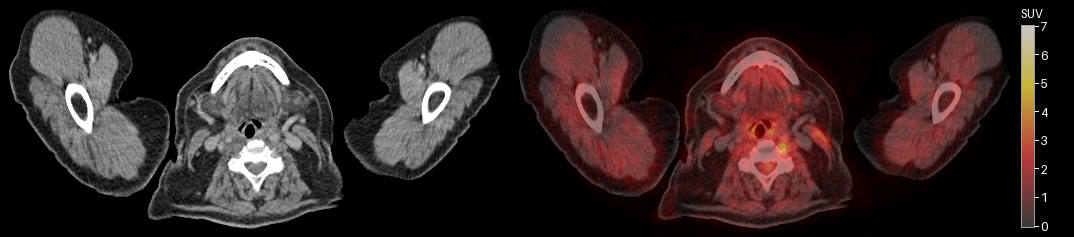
[18F]FDG PET/CT, axial slice; CT on the left, PET fused with CT on the right.
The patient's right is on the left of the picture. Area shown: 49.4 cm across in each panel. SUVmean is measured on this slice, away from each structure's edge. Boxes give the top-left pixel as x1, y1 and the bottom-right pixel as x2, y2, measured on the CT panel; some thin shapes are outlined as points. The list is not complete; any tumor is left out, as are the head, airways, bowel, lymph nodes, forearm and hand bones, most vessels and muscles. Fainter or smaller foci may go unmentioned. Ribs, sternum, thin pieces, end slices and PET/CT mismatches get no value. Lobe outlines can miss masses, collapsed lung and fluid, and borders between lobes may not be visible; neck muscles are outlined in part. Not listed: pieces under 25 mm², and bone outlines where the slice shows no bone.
Level of the middle cervical spine.
[{"structure": "left humerus", "location": "x1=422 y1=82 x2=450 y2=123", "uptake": "SUVmean 1.1"}, {"structure": "right humerus", "location": "x1=66 y1=82 x2=93 y2=133", "uptake": "SUVmean 0.9"}, {"structure": "cervical vertebrae (parts of two levels)", "location": "x1=248 y1=140 x2=264 y2=148 and outline 245,148 251,155 261,154 267,148 271,158 281,157 281,170 266,174 257,191 244,173 231,170 228,165 231,158 239,160 242,157 240,152", "uptake": "SUVmean 1.6"}]
Focal uptake at the level of the middle of the neck, left of the midline, next to the spine, at x1=268 y1=141 x2=278 y2=154: peak SUV 4.2 in this picture. There is a focus of increased uptake at the level of the middle of the neck, near the midline, in front of the spine (peak SUV 3.5 in this picture), at x1=260 y1=128 x2=263 y2=135. At the edge of a vertebra, degenerative change or muscle can take up FDG; infection, inflammation or a tumor can look the same.